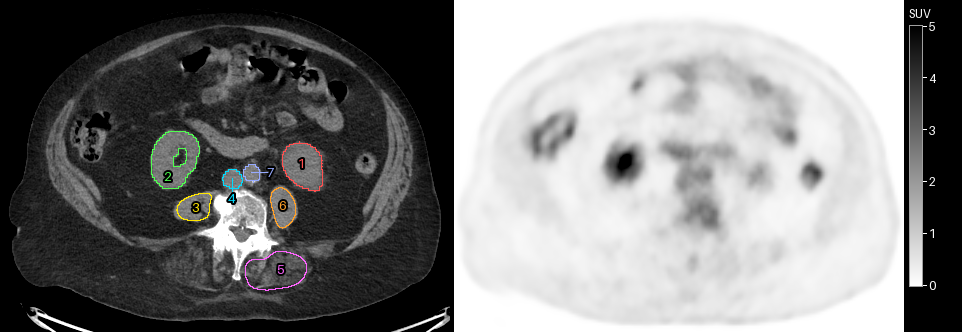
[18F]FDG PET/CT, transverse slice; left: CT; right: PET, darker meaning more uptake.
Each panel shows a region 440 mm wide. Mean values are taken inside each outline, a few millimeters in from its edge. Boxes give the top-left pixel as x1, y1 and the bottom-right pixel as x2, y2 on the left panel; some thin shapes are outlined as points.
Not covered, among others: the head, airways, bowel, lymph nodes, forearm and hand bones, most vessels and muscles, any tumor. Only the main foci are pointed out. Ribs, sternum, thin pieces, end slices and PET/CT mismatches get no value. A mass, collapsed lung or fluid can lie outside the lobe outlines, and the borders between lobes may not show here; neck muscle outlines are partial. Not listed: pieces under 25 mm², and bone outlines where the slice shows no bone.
Abdomen.
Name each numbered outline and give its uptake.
1: left kidney
2: right kidney
3: right psoas, SUVmean 0.5
4: inferior vena cava, SUVmean 2.1
5: left deep back muscles, SUVmean 0.7
6: left psoas, SUVmean 0.6
7: aorta, SUVmean 2.3
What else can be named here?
Right deep back muscles: x1=164 y1=244 x2=230 y2=292; SUVmean 0.5
Vertebrae (parts of two levels): x1=198 y1=191 x2=275 y2=279 and x1=213 y1=243 x2=217 y2=251; SUVmean 1.8
On PET there is increased uptake at x1=163 y1=153 x2=177 y2=172, in or next to the right kidney (peak above SUV 5, the top of the scale).